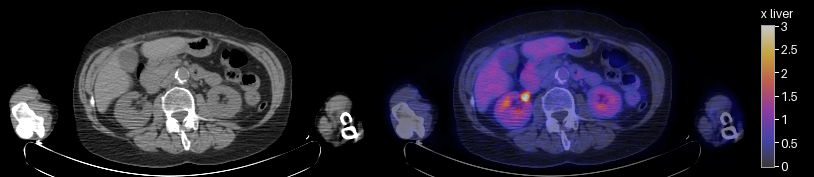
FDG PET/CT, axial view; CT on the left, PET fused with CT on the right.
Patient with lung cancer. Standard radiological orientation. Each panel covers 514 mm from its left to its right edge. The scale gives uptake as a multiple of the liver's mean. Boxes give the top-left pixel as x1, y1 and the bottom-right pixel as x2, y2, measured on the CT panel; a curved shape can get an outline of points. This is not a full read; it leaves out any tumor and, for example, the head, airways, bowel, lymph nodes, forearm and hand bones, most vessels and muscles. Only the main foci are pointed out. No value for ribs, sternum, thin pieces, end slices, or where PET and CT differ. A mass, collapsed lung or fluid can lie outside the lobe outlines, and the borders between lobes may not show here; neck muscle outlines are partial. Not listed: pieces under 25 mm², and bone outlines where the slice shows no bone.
Abdomen.
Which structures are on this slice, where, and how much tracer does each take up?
Gallbladder x1=119 y1=49 x2=137 y2=71: mean uptake 0.6 times the liver's. The left kidney is at x1=207 y1=85 x2=241 y2=117, mean uptake 1.1 times the liver's. Right kidney, x1=114 y1=92 x2=150 y2=128, mean uptake 1.2 times the liver's. Liver, x1=94 y1=46 x2=130 y2=113 and x1=142 y1=37 x2=190 y2=60, here 1.0 times the whole liver's mean. Pancreas, x1=155 y1=61 x2=171 y2=76, mean uptake 0.6 times the liver's. Stomach x1=180 y1=38 x2=212 y2=57: mean uptake 0.5 times the liver's. The aorta is at x1=173 y1=68 x2=189 y2=82, mean uptake 0.7 times the liver's. The inferior vena cava is at x1=160 y1=77 x2=170 y2=86. The left deep back muscles are at x1=190 y1=123 x2=231 y2=151, mean uptake 0.3 times the liver's. Right deep back muscles, x1=136 y1=131 x2=180 y2=152, mean uptake 0.3 times the liver's. Left psoas at x1=196 y1=95 x2=212 y2=115. The right psoas is at x1=153 y1=98 x2=161 y2=122. Right humerus x1=12 y1=103 x2=44 y2=136: mean uptake 0.1 times the liver's. Vertebrae (parts of two levels) x1=162 y1=87 x2=205 y2=131 and x1=185 y1=121 x2=191 y2=128 and x1=171 y1=122 x2=179 y2=131 and x1=181 y1=132 x2=189 y2=149: mean uptake 0.6 times the liver's.
On PET there is increased uptake at x1=141 y1=92 x2=149 y2=101, in or next to the right kidney (peak over 3 x liver, where the scale ends).